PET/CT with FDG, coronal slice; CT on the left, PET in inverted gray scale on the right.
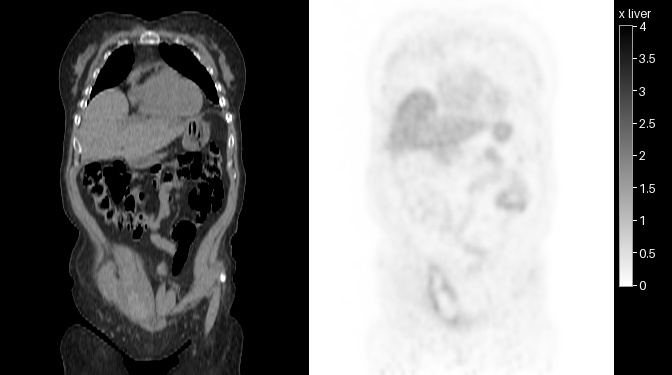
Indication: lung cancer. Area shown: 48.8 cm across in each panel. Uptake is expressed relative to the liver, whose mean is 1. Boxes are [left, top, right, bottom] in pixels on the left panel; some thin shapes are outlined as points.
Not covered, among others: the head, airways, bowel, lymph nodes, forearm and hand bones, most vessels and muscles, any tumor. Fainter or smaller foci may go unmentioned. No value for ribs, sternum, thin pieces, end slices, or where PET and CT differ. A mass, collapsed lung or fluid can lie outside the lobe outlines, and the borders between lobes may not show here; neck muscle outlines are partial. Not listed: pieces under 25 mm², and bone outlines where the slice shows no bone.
The plane lies in the front part of the trunk.
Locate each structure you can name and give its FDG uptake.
Gallbladder at [84, 159, 90, 165]. Liver, [80, 87, 186, 161], here 0.9 times the whole liver's mean. Middle lobe of the right lung [91, 69, 128, 96]: about 0.2 x liver. Upper lobe of the left lung outline 161,44 166,44 167,47 173,47 174,44 176,47 185,47 194,56 199,65 210,75 218,102 209,99 203,87 196,80 187,77 182,71 178,71 173,65 169,65 168,61 165,61 164,56 159,52: about 0.2 x liver. Upper lobe of the right lung, [105, 47, 134, 68], about 0.3 x liver. Stomach with its contents, [182, 119, 208, 149] and [129, 153, 166, 168], about 0.7 x liver. The heart muscle is at [168, 81, 202, 115]. Right atrium at [130, 87, 140, 105] and [129, 72, 137, 83]. Left ventricle [176, 84, 198, 111]: about 0.6 x liver. Right ventricle [140, 69, 180, 118]: about 0.6 x liver. The left iliac bone is at [221, 275, 224, 280]. The sternum is at [140, 31, 158, 43]. Right ribs at [105, 53, 109, 58] and [94, 69, 98, 77] and [86, 87, 90, 93] and [80, 100, 85, 108] and [75, 116, 79, 124] and [74, 137, 80, 149]. The left ribs are at [194, 53, 199, 58] and [207, 69, 212, 74] and [215, 84, 220, 90] and [219, 97, 224, 105] and [226, 112, 231, 121] and [228, 134, 233, 146].